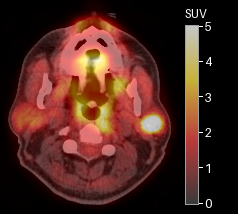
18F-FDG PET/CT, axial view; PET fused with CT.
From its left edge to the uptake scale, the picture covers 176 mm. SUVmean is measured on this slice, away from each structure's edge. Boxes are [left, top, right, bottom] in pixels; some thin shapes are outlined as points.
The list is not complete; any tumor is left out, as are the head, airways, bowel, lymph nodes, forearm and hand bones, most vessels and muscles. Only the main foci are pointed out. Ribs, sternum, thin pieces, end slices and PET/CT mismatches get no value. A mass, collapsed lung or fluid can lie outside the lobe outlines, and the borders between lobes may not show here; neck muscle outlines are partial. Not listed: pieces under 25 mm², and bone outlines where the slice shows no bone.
Level of the upper cervical spine.
Structures:
- Cervical vertebrae (parts of two levels): [80, 124, 99, 140] and [60, 127, 68, 134] and [63, 139, 76, 152] and [103, 145, 114, 154]
There is a focus of increased uptake at the level of the upper neck, far left of the midline (peak above the display maximum of SUV 5), at [139, 113, 163, 133]. There is a focus of increased uptake at the level of the upper neck, over 4 cm in front of the spine, near the midline (SUV up to 4.6 here), at [75, 50, 107, 87]. Increased uptake at the level of the upper neck, near the midline, in front of the spine covers [68, 76, 127, 133] (SUV up to 4.5 here). Focal uptake at the level of the upper neck, over 4 cm in front of the spine, near the midline, at [77, 21, 85, 29]: SUV up to 2.9 here. Focal uptake at the level of the upper neck, over 4 cm in front of the spine, at [100, 22, 111, 29]: SUV up to 2.9 here.